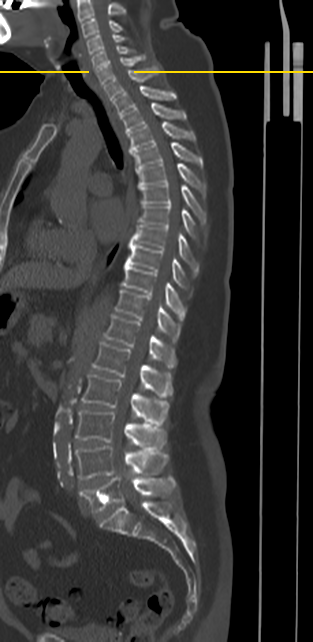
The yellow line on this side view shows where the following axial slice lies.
The slice is at C6.
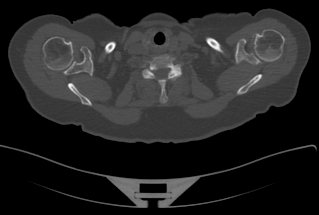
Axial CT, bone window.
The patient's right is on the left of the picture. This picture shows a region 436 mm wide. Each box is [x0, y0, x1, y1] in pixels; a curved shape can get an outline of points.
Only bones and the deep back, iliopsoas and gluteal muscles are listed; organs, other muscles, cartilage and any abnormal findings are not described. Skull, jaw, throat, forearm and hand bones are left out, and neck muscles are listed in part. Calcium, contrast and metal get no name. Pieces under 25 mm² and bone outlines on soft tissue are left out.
Structures:
- C6 vertebra: [141, 56, 180, 69] and [168, 74, 179, 78] and [145, 75, 153, 78]
- Part of C7: [158, 80, 167, 102] and [169, 68, 181, 73] and [143, 69, 154, 77]
- Left clavicle: [206, 37, 223, 53]
- Right clavicle: [105, 41, 115, 53]
- Left humerus: [254, 29, 284, 61]
- Right humerus: [43, 37, 73, 70]
- Left scapula: [235, 39, 261, 64] and outline 257,74 261,74 261,78 245,92 237,94 237,91
- Right scapula: [63, 47, 92, 74] and outline 71,82 90,101 91,105 84,104 79,97 70,90 68,84
- Left deep back muscles (part): [169, 79, 187, 102]
- Right deep back muscles (part): [137, 81, 157, 102]